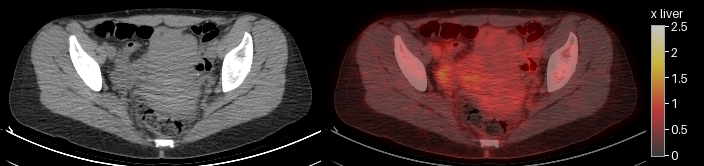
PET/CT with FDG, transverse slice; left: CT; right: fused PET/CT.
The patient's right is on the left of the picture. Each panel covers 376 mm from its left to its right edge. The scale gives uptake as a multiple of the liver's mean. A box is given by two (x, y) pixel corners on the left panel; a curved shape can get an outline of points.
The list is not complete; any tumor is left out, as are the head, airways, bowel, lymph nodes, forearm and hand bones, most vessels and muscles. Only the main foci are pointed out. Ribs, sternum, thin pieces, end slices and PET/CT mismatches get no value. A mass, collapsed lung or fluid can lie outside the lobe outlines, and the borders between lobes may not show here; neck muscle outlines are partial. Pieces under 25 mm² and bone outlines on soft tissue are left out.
Pelvic level.
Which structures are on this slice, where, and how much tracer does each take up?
The left external iliac artery is at (209, 39)-(217, 47). Right external iliac artery at (103, 43)-(108, 47). Left external iliac vein at (208, 47)-(215, 57). Right external iliac vein: (107, 47)-(115, 59). Left gluteus maximus outline (281, 78) (281, 96) (270, 109) (206, 137) (190, 137) (191, 131) (201, 121): mean uptake 0.2 times the liver's. The right gluteus maximus is at outline (42, 84) (66, 91) (119, 118) (140, 136) (141, 142) (129, 140) (53, 110) (42, 98), mean uptake 0.3 times the liver's. Left gluteus medius, (249, 26)-(284, 87), mean uptake 0.3 times the liver's. Right gluteus medius (33, 32)-(69, 88): mean uptake 0.3 times the liver's. Left gluteus minimus: outline (256, 30) (260, 32) (264, 50) (263, 60) (255, 77) (245, 86) (255, 55). Right gluteus minimus, outline (57, 32) (63, 36) (67, 56) (83, 84) (68, 76) (58, 64) (54, 48), mean uptake 0.3 times the liver's. Left iliopsoas (216, 18)-(248, 55): mean uptake 0.3 times the liver's. The right iliopsoas is at (69, 24)-(104, 62), mean uptake 0.3 times the liver's. Left ilium (222, 33)-(252, 91): mean uptake 0.6 times the liver's. The right ilium is at (69, 36)-(101, 90), mean uptake 0.6 times the liver's. Coccyx or lowest sacrum at (155, 140)-(172, 146).